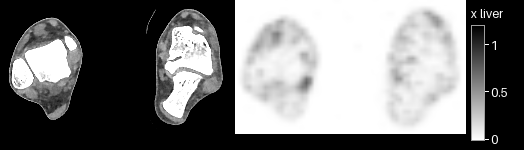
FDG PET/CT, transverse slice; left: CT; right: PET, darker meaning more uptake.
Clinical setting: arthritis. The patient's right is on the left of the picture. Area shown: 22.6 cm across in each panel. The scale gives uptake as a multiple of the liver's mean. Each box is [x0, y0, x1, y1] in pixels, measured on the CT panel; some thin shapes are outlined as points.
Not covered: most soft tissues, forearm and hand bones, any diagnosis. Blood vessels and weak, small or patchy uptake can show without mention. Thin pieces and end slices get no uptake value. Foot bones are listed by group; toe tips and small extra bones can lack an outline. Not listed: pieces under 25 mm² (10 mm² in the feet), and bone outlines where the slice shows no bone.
Ankle or foot level.
| Structure | Location | Uptake |
|---|---|---|
| right fibula | [11, 58, 33, 88] | about 0.1 x liver |
| right tibia | [62, 37, 76, 53] | - |
| left tarsal bones | [163, 26, 212, 117] | about 0.1 x liver |
| right tarsal bones | [25, 38, 69, 82] | about 0.1 x liver |